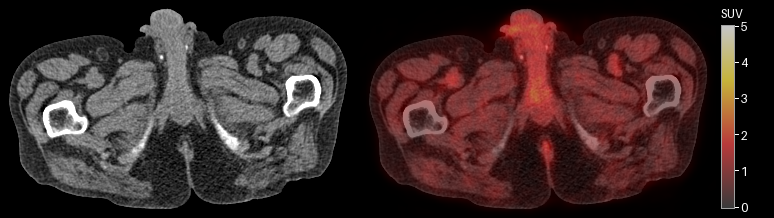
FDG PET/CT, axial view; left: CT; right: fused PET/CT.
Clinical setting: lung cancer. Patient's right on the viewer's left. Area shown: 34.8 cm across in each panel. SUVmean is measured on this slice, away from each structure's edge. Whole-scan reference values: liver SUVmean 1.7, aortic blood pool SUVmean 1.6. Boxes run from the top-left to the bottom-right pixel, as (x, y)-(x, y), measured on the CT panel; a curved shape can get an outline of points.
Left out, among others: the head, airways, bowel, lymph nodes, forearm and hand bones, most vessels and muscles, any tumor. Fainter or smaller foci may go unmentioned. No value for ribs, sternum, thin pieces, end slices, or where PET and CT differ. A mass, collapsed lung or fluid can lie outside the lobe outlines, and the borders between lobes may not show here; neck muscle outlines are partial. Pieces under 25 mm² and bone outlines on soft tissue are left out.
Pelvic level.
[{"structure": "left gluteus maximus", "location": "(241, 123)-(313, 183)", "uptake": "mean SUV 0.7"}, {"structure": "right gluteus maximus", "location": "(46, 152)-(148, 196)", "uptake": "mean SUV 0.8"}, {"structure": "left ischiopubic ramus and ischium", "location": "outline (212, 114) (220, 127) (239, 141) (239, 147) (236, 150) (232, 150) (221, 139) (212, 120)"}, {"structure": "right ischiopubic ramus and ischium", "location": "(132, 120)-(153, 156)"}, {"structure": "left femur", "location": "(284, 75)-(320, 116)", "uptake": "mean SUV 0.5"}, {"structure": "right femur", "location": "(43, 100)-(86, 137)", "uptake": "mean SUV 0.5"}]